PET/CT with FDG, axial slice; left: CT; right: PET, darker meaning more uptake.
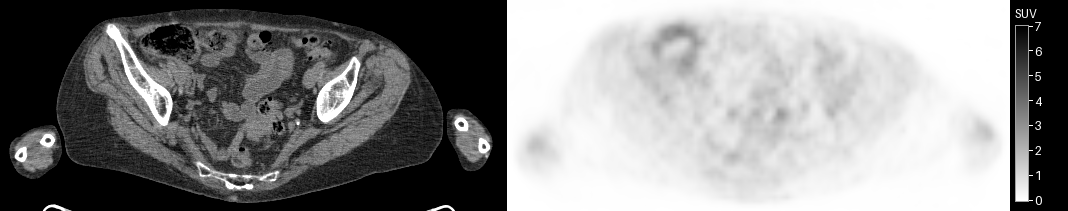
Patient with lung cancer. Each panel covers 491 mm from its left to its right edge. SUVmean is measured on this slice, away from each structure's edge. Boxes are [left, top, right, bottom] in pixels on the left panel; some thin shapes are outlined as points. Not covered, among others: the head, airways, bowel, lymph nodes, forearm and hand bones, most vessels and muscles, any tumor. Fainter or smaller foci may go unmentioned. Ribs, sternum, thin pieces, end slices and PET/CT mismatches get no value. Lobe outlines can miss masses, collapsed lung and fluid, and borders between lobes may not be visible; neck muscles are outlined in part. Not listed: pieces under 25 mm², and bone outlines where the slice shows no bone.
The slice passes through the pelvis.
[{"structure": "left external iliac artery", "location": "[313, 62, 325, 69]"}, {"structure": "left external iliac vein", "location": "[303, 68, 314, 87]"}, {"structure": "right external iliac vein", "location": "[175, 70, 186, 84]"}, {"structure": "left gluteus maximus", "location": "outline 387,110 388,122 374,135 294,178 284,175 298,157 319,142 353,123", "uptake": "SUVmean about 0.7"}, {"structure": "right gluteus maximus", "location": "outline 107,102 115,103 139,130 185,157 195,168 197,176 184,175 122,138 107,116", "uptake": "SUVmean about 0.6"}, {"structure": "left gluteus medius", "location": "outline 389,59 399,63 405,73 405,85 394,104 382,112 343,124 350,114 383,89 386,81 384,62", "uptake": "SUVmean about 0.9"}, {"structure": "right gluteus medius", "location": "outline 92,50 100,53 101,67 109,82 134,103 154,130 136,121 114,99 93,89 87,75 87,54", "uptake": "SUVmean about 0.8"}, {"structure": "left gluteus minimus", "location": "outline 372,59 382,62 377,84 354,110 341,116 360,89 367,62", "uptake": "SUVmean about 0.8"}, {"structure": "right gluteus minimus", "location": "outline 107,40 117,51 121,72 145,100 148,109 141,109 110,73 102,50", "uptake": "SUVmean about 0.8"}, {"structure": "left iliopsoas", "location": "[313, 60, 348, 85] and [355, 43, 368, 56]", "uptake": "SUVmean about 1.2"}, {"structure": "right iliopsoas", "location": "[139, 60, 175, 87]", "uptake": "SUVmean about 1.5"}, {"structure": "left ilium", "location": "[316, 57, 360, 121]", "uptake": "SUVmean about 1.4"}, {"structure": "right ilium", "location": "outline 107,25 117,28 141,69 168,91 172,103 168,125 156,121 146,100 127,78 121,53 107,33", "uptake": "SUVmean about 1.4"}, {"structure": "sacrum", "location": "outline 195,162 219,173 239,176 278,172 272,181 255,179 251,189 229,189 220,178 199,175", "uptake": "SUVmean about 1.0"}]